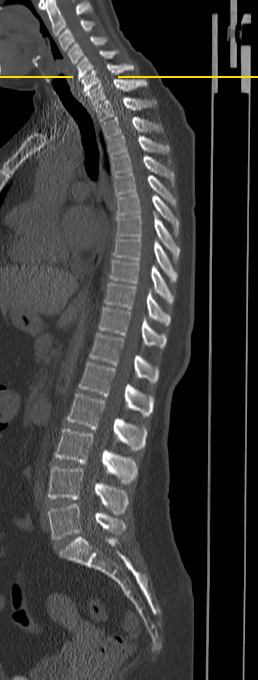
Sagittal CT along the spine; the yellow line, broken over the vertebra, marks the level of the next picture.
Level: C6.
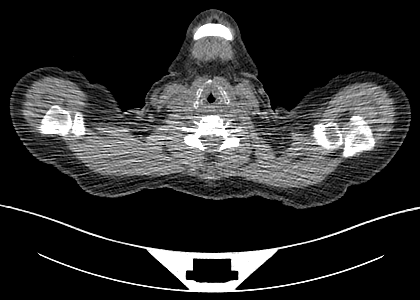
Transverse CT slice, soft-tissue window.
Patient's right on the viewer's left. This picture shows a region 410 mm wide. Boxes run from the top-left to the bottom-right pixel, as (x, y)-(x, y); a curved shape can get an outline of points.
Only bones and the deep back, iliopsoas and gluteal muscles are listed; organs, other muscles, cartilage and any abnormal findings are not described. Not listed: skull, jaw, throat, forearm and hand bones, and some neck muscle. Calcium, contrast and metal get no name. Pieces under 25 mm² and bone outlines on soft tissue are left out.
On this slice:
- Part of C5: (204, 116)-(216, 120)
- C6 vertebra: (182, 118)-(239, 135) and (185, 138)-(203, 149) and (220, 142)-(238, 149)
- Part of C7: (225, 138)-(238, 143)
- Left clavicle: (312, 123)-(341, 148)
- Right clavicle: (71, 114)-(85, 135)
- Left scapula: (342, 116)-(372, 157)
- Right scapula: (42, 106)-(72, 137)
- Left deep back muscles (part): (217, 150)-(244, 175)
- Right deep back muscles (part): (173, 145)-(203, 172)